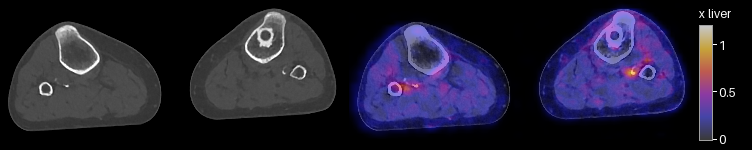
[18F]FDG PET/CT, axial slice (bone window); CT on the left, PET fused with CT on the right.
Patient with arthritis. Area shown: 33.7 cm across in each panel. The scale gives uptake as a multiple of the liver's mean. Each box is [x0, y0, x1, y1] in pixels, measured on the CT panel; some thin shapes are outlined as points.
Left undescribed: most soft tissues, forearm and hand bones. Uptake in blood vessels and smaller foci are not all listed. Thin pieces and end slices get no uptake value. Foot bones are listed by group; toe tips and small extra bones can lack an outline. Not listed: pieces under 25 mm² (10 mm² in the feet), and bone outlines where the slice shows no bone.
The slice passes through the lower legs.
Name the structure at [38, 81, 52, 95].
Right fibula.
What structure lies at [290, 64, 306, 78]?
Left fibula.
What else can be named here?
Right tibia: [55, 24, 100, 74]; mean uptake 0.1 times the liver's
Left tibia: [245, 12, 286, 63]; mean uptake 0.2 times the liver's